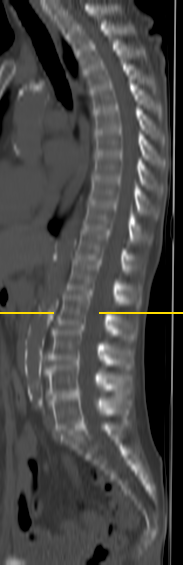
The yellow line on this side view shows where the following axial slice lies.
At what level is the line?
Level: L2.
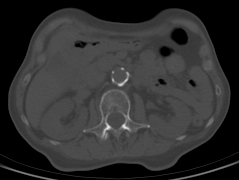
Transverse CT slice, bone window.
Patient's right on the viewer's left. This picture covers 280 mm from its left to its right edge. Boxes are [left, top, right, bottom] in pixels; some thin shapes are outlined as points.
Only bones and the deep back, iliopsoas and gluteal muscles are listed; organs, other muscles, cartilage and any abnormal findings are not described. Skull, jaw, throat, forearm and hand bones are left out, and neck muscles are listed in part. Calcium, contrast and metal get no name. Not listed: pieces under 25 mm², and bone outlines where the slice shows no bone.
Structures:
L2 vertebra: outline 110,90 120,90 126,95 129,101 128,116 133,122 149,126 132,132 121,129 117,135 113,130 107,129 100,139 93,132 84,131 100,123 100,101 103,94
Left 10th rib: [216, 86, 220, 95]
Left 11th rib: [207, 118, 213, 126]
Left 12th rib: [177, 136, 184, 140]
Right 10th rib: [23, 75, 29, 85]
Right 11th rib: [21, 116, 27, 124]
Right 12th rib: [50, 141, 58, 144]
Left deep back muscles: [125, 131, 167, 155]
Right deep back muscles: [64, 137, 114, 158]
Left psoas: [133, 96, 143, 119]
Right psoas: [90, 107, 96, 123]